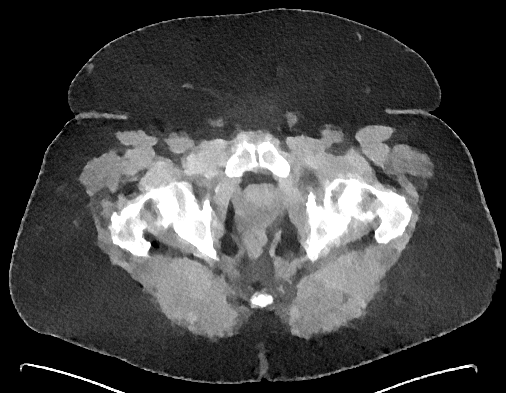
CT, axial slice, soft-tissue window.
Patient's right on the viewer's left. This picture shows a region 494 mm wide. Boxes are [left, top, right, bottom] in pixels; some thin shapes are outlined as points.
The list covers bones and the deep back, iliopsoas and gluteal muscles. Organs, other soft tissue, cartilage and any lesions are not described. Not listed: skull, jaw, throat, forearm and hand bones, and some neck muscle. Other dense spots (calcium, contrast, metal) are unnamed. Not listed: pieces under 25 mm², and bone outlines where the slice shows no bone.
Pelvis.
Labeled structures:
Left hip bone around the acetabulum: [307, 195, 348, 259]
Left pubic bone: [258, 141, 289, 177]
Right hip bone around the acetabulum: [175, 201, 215, 259]
Right pubic bone: [226, 141, 255, 177]
Coccyx or lowest sacrum: [252, 293, 269, 305]
Left femur: [324, 175, 411, 243]
Right femur: [110, 181, 194, 254]
Left gluteus maximus: [288, 245, 396, 332]
Right gluteus maximus: [125, 258, 236, 334]
Left iliopsoas: [342, 151, 376, 180]
Right iliopsoas: [143, 159, 171, 183]